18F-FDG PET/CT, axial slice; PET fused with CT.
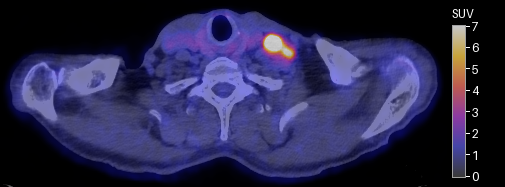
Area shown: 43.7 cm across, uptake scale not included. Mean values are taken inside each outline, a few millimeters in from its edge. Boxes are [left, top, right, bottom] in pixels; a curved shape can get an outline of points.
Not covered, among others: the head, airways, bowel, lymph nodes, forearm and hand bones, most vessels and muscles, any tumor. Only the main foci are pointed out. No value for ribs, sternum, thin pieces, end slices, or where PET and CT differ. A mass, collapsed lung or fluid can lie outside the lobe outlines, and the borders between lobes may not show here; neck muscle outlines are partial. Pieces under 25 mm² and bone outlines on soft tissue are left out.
The slice passes through the thoracic inlet.
[{"structure": "left thyroid lobe", "location": "[238, 30, 248, 52]"}, {"structure": "right thyroid lobe", "location": "[196, 30, 210, 54]"}, {"structure": "left deep back muscles", "location": "[231, 104, 257, 140]", "uptake": "SUVmean 0.9"}, {"structure": "right deep back muscles", "location": "[191, 102, 217, 138]", "uptake": "SUVmean 0.9"}, {"structure": "left clavicle", "location": "[316, 39, 370, 84]", "uptake": "SUVmean 0.9"}, {"structure": "right clavicle", "location": "[57, 59, 117, 94]", "uptake": "SUVmean 0.9"}, {"structure": "left scapula", "location": "[363, 56, 418, 137] and [282, 105, 304, 124]", "uptake": "SUVmean 1.0"}, {"structure": "right scapula", "location": "[23, 64, 57, 120]", "uptake": "SUVmean 0.9"}, {"structure": "vertebrae (parts of two levels)", "location": "[205, 57, 236, 71] and outline 235,73 257,93 249,93 231,106 227,136 221,139 217,108 200,95 188,97 187,94 202,83 205,74 222,76", "uptake": "SUVmean 1.2"}, {"structure": "right rib", "location": "[166, 79, 196, 93]"}, {"structure": "left rib", "location": "[246, 74, 281, 90]"}]
Focal uptake in the lower neck, left of the midline, at [262, 33, 294, 59]: peak above SUV 7, the top of the scale.